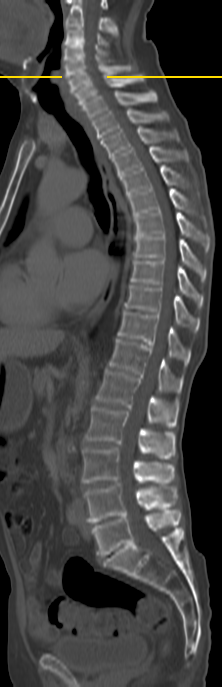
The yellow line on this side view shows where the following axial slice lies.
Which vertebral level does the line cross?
The line crosses the C6 vertebral body.
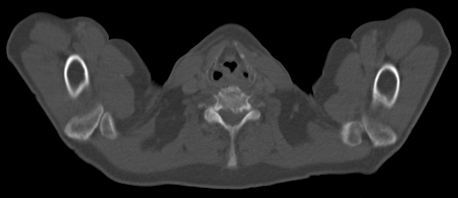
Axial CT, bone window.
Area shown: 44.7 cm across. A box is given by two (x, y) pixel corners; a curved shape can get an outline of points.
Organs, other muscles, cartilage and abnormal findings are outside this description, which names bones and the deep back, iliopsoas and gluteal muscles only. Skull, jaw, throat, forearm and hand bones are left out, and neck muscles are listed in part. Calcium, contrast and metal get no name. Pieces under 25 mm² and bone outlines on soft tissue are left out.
Structures:
C6 vertebra: (210, 87)-(251, 111) and (223, 118)-(246, 139)
Part of C7: (204, 107)-(234, 128) and (243, 110)-(259, 119) and (229, 146)-(236, 165)
Left clavicle: (338, 122)-(363, 145)
Right clavicle: (100, 113)-(117, 137)
Left humerus: (365, 63)-(399, 113)
Right humerus: (64, 53)-(89, 100)
Left scapula: (361, 112)-(395, 147)
Right scapula: (66, 102)-(103, 141)
Left deep back muscles (part): (240, 132)-(266, 159)
Right deep back muscles (part): (192, 130)-(222, 157)